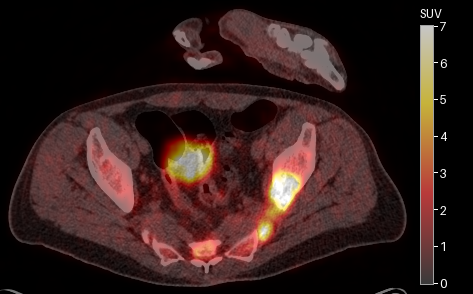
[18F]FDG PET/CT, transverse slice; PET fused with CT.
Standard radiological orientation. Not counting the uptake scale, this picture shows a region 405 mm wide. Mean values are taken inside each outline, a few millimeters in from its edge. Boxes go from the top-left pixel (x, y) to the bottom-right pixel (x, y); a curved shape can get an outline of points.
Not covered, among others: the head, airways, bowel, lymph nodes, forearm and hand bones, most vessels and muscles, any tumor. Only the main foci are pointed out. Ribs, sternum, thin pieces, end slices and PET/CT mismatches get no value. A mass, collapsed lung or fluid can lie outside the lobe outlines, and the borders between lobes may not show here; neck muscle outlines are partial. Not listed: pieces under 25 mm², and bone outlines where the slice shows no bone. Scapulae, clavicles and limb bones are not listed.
Pelvic level.
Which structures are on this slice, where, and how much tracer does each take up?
Left iliac artery at (261, 130) to (266, 142). Right iliac artery: (132, 132) to (140, 140). Left iliac vein: (252, 138) to (264, 158). Right iliac vein at (138, 138) to (149, 154). Left deep back muscles: (218, 261) to (237, 274). The right deep back muscles are at (179, 264) to (200, 274). The left gluteus maximus is at outline (338, 206) (368, 208) (360, 222) (327, 229) (289, 246) (271, 259) (256, 260) (261, 250) (277, 243) (293, 227), SUVmean 0.6. Right gluteus maximus, outline (39, 203) (80, 210) (101, 223) (124, 230) (154, 252) (160, 268) (149, 268) (131, 255) (59, 228) (39, 214), SUVmean 0.7. The left gluteus medius is at outline (339, 132) (352, 133) (360, 144) (371, 184) (371, 200) (368, 205) (333, 205) (292, 218) (302, 204) (331, 186) (341, 172) (341, 155) (335, 140), SUVmean 0.7. Right gluteus medius (33, 136) to (87, 208): SUVmean 0.8. Left gluteus minimus, (301, 126) to (335, 197), SUVmean 0.8. Right gluteus minimus outline (72, 129) (81, 135) (84, 169) (111, 199) (112, 206) (88, 194) (67, 171) (64, 139) (67, 130): SUVmean 0.7. Left iliopsoas (265, 106) to (318, 154): SUVmean 0.8. The right iliopsoas is at (82, 115) to (135, 163), SUVmean 0.6. Left hip bone (272, 123) to (315, 209): SUVmean 1.8 outside the focus. The right hip bone is at (87, 129) to (132, 211) and (142, 230) to (146, 239), SUVmean 1.6. Sacrum, (189, 240) to (221, 272) and (225, 230) to (257, 260) and (153, 240) to (183, 265), SUVmean 2.3.
A focus of increased uptake lies at the edge of the left hip bone, at (268, 171) to (300, 215); peak above SUV 7, the top of the scale.
There is also increased uptake at (167, 143) to (212, 181) and (258, 222) to (271, 239) (highest among them: peak above SUV 7, the top of the scale).